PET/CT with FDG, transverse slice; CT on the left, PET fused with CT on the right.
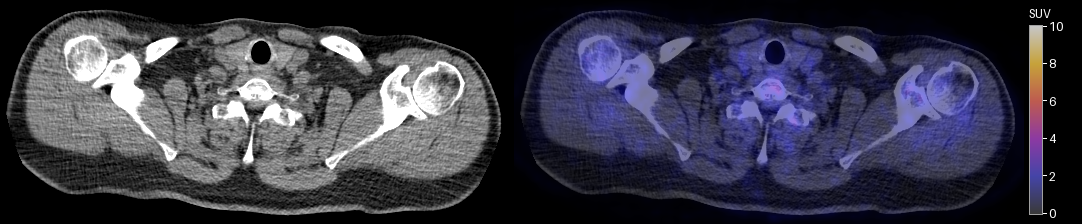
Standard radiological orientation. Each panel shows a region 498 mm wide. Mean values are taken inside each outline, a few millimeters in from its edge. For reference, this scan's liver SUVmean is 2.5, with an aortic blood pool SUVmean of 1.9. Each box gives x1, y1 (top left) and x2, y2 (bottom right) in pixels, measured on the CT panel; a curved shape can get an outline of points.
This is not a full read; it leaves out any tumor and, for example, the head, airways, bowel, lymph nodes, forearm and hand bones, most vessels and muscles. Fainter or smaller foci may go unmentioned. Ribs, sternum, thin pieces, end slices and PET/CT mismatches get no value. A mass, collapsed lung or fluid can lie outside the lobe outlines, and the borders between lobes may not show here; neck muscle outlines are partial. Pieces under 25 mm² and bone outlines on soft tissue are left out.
The slice passes through the thoracic inlet.
[{"structure": "left lobe of the thyroid", "location": "x1=275 y1=49 x2=291 y2=68"}, {"structure": "right lobe of the thyroid", "location": "x1=234 y1=49 x2=247 y2=71"}, {"structure": "left paraspinal muscles", "location": "x1=258 y1=122 x2=291 y2=161", "uptake": "mean SUV 1.4"}, {"structure": "right paraspinal muscles", "location": "x1=212 y1=119 x2=243 y2=158", "uptake": "mean SUV 1.2"}, {"structure": "left clavicle", "location": "x1=319 y1=35 x2=362 y2=61", "uptake": "mean SUV 0.6"}, {"structure": "right clavicle", "location": "x1=146 y1=37 x2=179 y2=61", "uptake": "mean SUV 0.7"}, {"structure": "left humerus", "location": "x1=412 y1=62 x2=463 y2=114", "uptake": "mean SUV 1.3"}, {"structure": "right humerus", "location": "x1=63 y1=33 x2=108 y2=81", "uptake": "mean SUV 1.8"}, {"structure": "left scapula", "location": "outline 404,64 410,68 400,82 410,88 414,100 427,114 426,118 419,120 408,116 369,144 351,150 383,123 381,88 388,76 and x1=327 y1=150 x2=348 y2=168", "uptake": "mean SUV 1.6"}, {"structure": "right scapula", "location": "outline 123,50 132,53 139,63 139,72 133,83 142,90 143,96 137,113 148,129 174,152 170,160 160,146 153,145 147,134 129,122 131,116 112,100 106,85 96,89 91,86 109,61 118,59", "uptake": "mean SUV 1.3"}, {"structure": "vertebrae (parts of two levels)", "location": "x1=218 y1=79 x2=297 y2=100 and x1=214 y1=101 x2=243 y2=118 and x1=266 y1=104 x2=293 y2=124 and x1=237 y1=110 x2=248 y2=121 and x1=260 y1=110 x2=273 y2=120 and x1=243 y1=138 x2=253 y2=163", "uptake": "mean SUV 2.2"}, {"structure": "left rib", "location": "x1=291 y1=110 x2=302 y2=119"}]